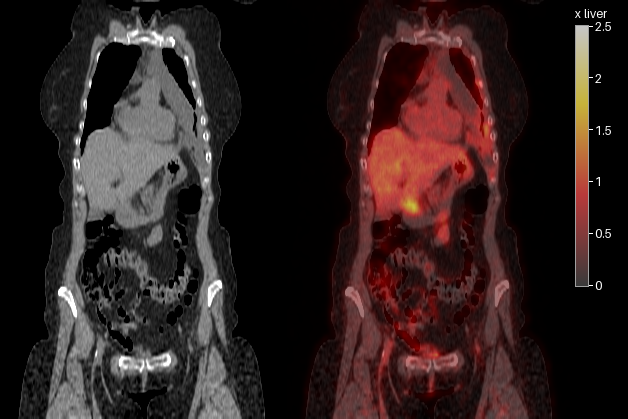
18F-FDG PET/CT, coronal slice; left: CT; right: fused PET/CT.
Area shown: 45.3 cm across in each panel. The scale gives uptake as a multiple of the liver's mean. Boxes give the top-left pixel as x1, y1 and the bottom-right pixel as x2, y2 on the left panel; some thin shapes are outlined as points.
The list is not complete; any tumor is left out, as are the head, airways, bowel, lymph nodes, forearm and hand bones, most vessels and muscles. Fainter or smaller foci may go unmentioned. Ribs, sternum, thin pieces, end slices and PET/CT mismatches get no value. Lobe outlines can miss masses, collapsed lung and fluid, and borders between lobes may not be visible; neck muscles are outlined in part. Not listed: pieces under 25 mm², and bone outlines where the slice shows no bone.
The plane lies in the front part of the trunk.
Structures:
Urinary bladder: x1=138 y1=353 x2=148 y2=359
Gallbladder: x1=88 y1=206 x2=104 y2=221
Liver: x1=81 y1=128 x2=177 y2=208; mean uptake on this slice 1.0 times the whole liver's mean
Right lower lobe: x1=81 y1=138 x2=85 y2=149
Right middle lobe: x1=83 y1=91 x2=118 y2=137; mean uptake 0.2 times the liver's
Left upper lobe: outline 162,50 172,50 177,58 181,59 185,80 191,91 194,105 189,102 189,97 186,96 183,88 179,87 175,75 169,71 163,58; mean uptake 0.3 times the liver's
Right upper lobe: x1=90 y1=44 x2=140 y2=93; mean uptake 0.2 times the liver's
Pancreas: x1=142 y1=188 x2=152 y2=202
Stomach: outline 178,156 180,162 187,169 187,174 184,180 177,184 177,187 171,187 166,194 164,212 161,218 158,221 152,221 151,224 139,224 138,227 125,227 124,224 121,224 118,213 123,206 131,206 132,209 144,209 144,212 146,212 149,200 155,196 162,183 162,178 165,174 165,163 168,163 169,159 177,159; mean uptake 0.8 times the liver's
Myocardium: x1=146 y1=106 x2=175 y2=140
Right atrium: x1=114 y1=100 x2=125 y2=112
Left ventricle: x1=154 y1=113 x2=171 y2=137; mean uptake 0.7 times the liver's
Right ventricle: x1=119 y1=84 x2=158 y2=140; mean uptake 0.7 times the liver's
Left external iliac or femoral artery: x1=189 y1=341 x2=191 y2=349
Right external iliac or femoral artery: x1=94 y1=338 x2=101 y2=365
Right external iliac or femoral vein: x1=99 y1=341 x2=104 y2=359
Pulmonary artery: x1=144 y1=78 x2=158 y2=90
Left gluteus minimus: x1=213 y1=297 x2=217 y2=302
Right gluteus minimus: x1=64 y1=303 x2=70 y2=318
Left iliopsoas: x1=198 y1=297 x2=210 y2=346; mean uptake 0.2 times the liver's
Right iliopsoas: x1=75 y1=313 x2=94 y2=359; mean uptake 0.3 times the liver's
Left pubic bone: x1=146 y1=353 x2=170 y2=368
Left ilium: x1=208 y1=281 x2=221 y2=305; mean uptake 0.4 times the liver's
Right pubic bone: x1=118 y1=356 x2=143 y2=371; mean uptake 0.5 times the liver's
Right ilium: outline 60,288 66,288 66,290 71,294 76,315 73,315 71,306 67,300 64,299 63,296 59,296; mean uptake 0.4 times the liver's
Sternum: x1=127 y1=31 x2=161 y2=46
Right ribs: x1=97 y1=53 x2=98 y2=62 and x1=89 y1=81 x2=90 y2=87 and x1=83 y1=100 x2=86 y2=108 and x1=80 y1=122 x2=83 y2=127 and x1=76 y1=138 x2=79 y2=146 and x1=74 y1=159 x2=79 y2=168 and x1=78 y1=184 x2=79 y2=190
Left ribs: x1=184 y1=56 x2=187 y2=65 and x1=192 y1=81 x2=194 y2=87 and x1=197 y1=100 x2=200 y2=105 and x1=201 y1=116 x2=204 y2=124 and x1=203 y1=134 x2=207 y2=140 and x1=206 y1=153 x2=210 y2=162